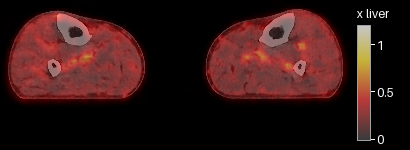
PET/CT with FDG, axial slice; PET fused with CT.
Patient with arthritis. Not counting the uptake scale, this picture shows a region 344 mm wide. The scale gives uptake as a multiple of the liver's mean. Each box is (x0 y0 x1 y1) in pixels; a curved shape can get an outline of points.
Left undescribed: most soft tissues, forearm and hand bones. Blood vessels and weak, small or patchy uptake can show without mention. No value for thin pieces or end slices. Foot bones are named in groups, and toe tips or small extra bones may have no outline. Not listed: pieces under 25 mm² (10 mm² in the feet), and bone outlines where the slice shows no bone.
Lower legs.
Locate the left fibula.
At (293 59 306 75).
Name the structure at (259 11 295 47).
Left tibia, about 0.1 x liver.
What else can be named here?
Right fibula: (47 59 60 76)
Right tibia: (56 13 91 46); about 0.1 x liver